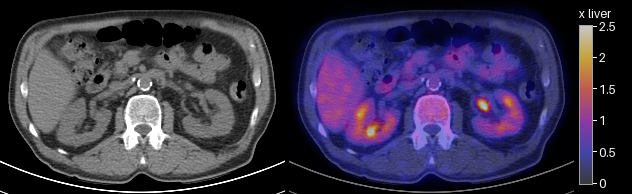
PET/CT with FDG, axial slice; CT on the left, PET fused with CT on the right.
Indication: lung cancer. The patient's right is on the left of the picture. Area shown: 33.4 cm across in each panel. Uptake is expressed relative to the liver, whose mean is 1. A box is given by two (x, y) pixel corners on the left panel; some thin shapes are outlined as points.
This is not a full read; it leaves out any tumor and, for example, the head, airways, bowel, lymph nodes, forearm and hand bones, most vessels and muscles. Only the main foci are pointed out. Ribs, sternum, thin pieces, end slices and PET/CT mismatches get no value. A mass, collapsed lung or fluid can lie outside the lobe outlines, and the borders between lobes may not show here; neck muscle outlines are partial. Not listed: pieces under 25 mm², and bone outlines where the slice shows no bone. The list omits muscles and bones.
Abdomen.
| Structure | Location | Uptake |
|---|---|---|
| left kidney | (183, 89)-(233, 137) | mean uptake 1.1 times the liver's |
| right kidney | (57, 98)-(111, 146) | mean uptake 1.3 times the liver's |
| liver | (28, 50)-(74, 132) | mean uptake on this slice 1.0 times the whole liver's mean |
| pancreas | (114, 51)-(137, 77) | - |
| aorta | (137, 74)-(151, 90) | - |
| inferior vena cava | (110, 82)-(126, 91) | - |
Increased uptake in or close to the left kidney lies at (189, 100)-(198, 109); peak above 2.5 times the liver's mean, the top of the scale. On PET there is increased uptake at (78, 126)-(85, 135), in or next to the right kidney (peak above 2.5 times the liver's mean, the top of the scale).